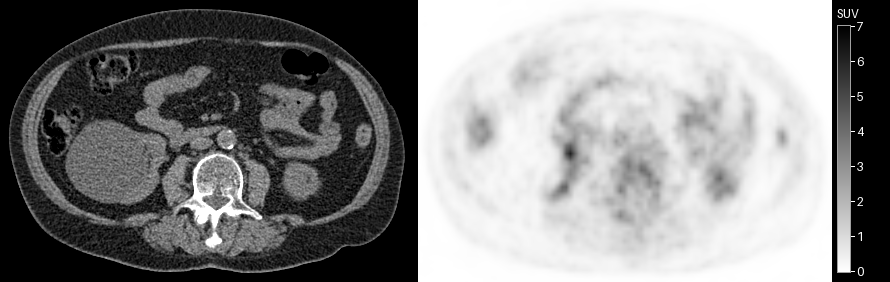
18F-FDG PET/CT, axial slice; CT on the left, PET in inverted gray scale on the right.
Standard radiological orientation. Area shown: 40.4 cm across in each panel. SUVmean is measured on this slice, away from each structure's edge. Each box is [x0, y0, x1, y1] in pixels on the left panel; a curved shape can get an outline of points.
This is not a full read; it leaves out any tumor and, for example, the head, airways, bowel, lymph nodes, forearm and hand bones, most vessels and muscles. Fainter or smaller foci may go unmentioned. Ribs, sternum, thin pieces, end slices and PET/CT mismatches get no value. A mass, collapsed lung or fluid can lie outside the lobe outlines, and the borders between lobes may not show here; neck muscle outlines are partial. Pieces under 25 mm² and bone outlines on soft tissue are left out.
Abdomen.
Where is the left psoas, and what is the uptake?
At [247, 162, 269, 204]; SUVmean 0.9.
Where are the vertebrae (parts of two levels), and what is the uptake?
At [176, 154, 261, 228] and [197, 214, 207, 222] and [207, 234, 221, 245]; SUVmean 2.6.
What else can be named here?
Left deep back muscles: [222, 219, 278, 254]; SUVmean 0.9
Left kidney: [283, 162, 319, 199]; SUVmean 2.8
Inferior vena cava: [190, 137, 212, 148]
Right kidney: [90, 123, 166, 204]; SUVmean 1.5
Right deep back muscles: [147, 215, 207, 251]; SUVmean 0.8
Right psoas: [162, 157, 186, 201]; SUVmean 1.1
Aorta: [217, 129, 236, 148]; SUVmean 1.6
On PET there is increased uptake at [147, 145, 157, 160], in or next to the right kidney (peak SUV 6.1 in this picture).